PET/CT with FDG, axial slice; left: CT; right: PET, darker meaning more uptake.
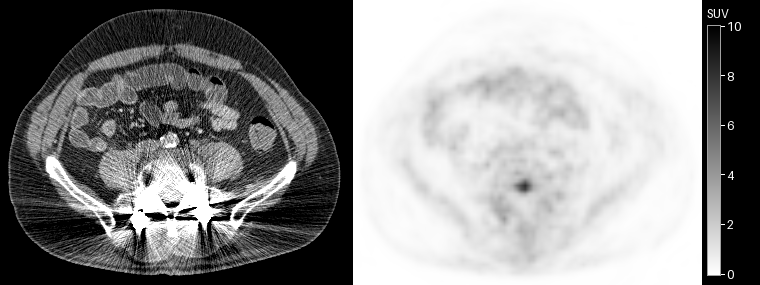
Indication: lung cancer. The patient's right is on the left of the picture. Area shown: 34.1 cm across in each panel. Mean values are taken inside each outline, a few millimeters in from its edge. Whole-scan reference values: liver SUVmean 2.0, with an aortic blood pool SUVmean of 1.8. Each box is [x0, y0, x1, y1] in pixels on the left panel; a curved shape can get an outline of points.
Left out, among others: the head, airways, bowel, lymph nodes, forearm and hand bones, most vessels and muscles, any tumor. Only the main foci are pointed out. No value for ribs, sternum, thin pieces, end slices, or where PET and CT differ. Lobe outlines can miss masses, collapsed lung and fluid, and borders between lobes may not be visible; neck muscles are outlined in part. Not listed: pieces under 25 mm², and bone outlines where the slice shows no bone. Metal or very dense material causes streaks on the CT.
Level of the iliac crests.
| Structure | Location | Uptake |
|---|---|---|
| aorta | [165, 135, 173, 143] | - |
| inferior vena cava | [142, 139, 155, 146] | - |
| left deep back muscles | [183, 229, 225, 255] | SUVmean about 1.4 |
| right deep back muscles | [122, 233, 168, 258] | SUVmean about 1.2 |
| right gluteus medius | outline 55,185 59,185 72,198 81,202 95,217 85,217 72,209 59,197 55,191 | - |
| left psoas | [200, 142, 239, 178] | SUVmean about 1.1 |
| right psoas | [100, 150, 138, 188] | SUVmean about 1.0 |
| left ilium | outline 291,161 295,162 292,178 246,212 241,223 234,228 229,223 232,209 265,187 | SUVmean about 1.5 |
| right ilium | outline 48,156 53,156 59,162 65,175 77,189 110,209 111,217 115,221 108,232 110,234 103,228 95,212 69,194 58,181 49,175 46,171 | SUVmean about 1.5 |
| vertebra | outline 174,164 199,167 206,187 233,193 235,197 211,201 193,186 195,206 176,212 173,216 176,234 169,235 168,215 155,208 145,210 148,193 144,189 136,204 131,200 117,203 117,198 123,193 136,191 140,186 136,182 146,165 | - |
Focal uptake in the spine, at [161, 179, 179, 192]: peak SUV 8.1 in this picture.